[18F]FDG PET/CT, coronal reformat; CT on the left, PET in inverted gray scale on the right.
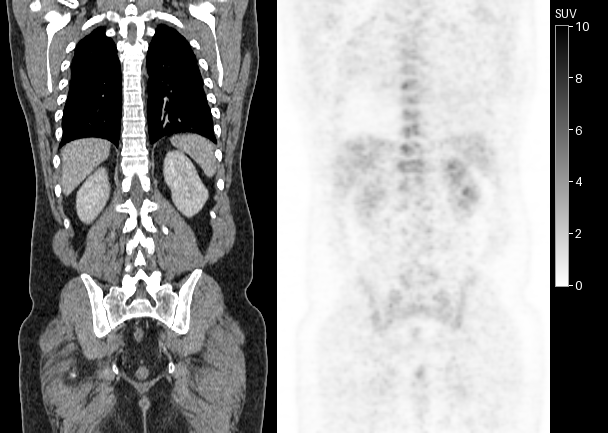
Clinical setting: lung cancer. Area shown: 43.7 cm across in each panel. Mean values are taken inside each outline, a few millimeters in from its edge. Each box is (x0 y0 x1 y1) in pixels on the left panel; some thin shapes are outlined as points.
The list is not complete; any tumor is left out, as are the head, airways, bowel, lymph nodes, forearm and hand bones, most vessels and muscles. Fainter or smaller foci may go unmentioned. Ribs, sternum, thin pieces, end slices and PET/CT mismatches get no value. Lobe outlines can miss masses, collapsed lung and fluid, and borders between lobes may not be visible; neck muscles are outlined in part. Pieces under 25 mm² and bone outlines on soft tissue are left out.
The plane lies in the back part of the trunk.
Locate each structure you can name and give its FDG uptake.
[{"structure": "left kidney", "location": "(163 152 207 216)", "uptake": "mean SUV 2.2, similar to the liver"}, {"structure": "right kidney", "location": "(76 169 109 222)", "uptake": "mean SUV 1.9, similar to the liver"}, {"structure": "liver", "location": "(60 139 109 194)", "uptake": "mean SUV 2.0"}, {"structure": "lower lobe of the left lung", "location": "(146 47 215 141)", "uptake": "mean SUV 0.9, below the liver"}, {"structure": "lower lobe of the right lung", "location": "(60 69 120 145)", "uptake": "mean SUV 0.5, well below the liver"}, {"structure": "upper lobe of the left lung", "location": "(150 24 196 61)", "uptake": "mean SUV 0.8, below the liver"}, {"structure": "upper lobe of the right lung", "location": "(70 28 117 74)", "uptake": "mean SUV 0.9, below the liver"}, {"structure": "spleen", "location": "(171 135 215 177)", "uptake": "mean SUV 1.9, similar to the liver"}, {"structure": "left paraspinal muscles", "location": "(148 234 176 273) and (136 0 151 12)", "uptake": "mean SUV 0.8"}, {"structure": "right paraspinal muscles", "location": "(107 234 131 280) and (108 0 125 14)", "uptake": "mean SUV 0.8"}, {"structure": "left gluteus maximus", "location": "(179 324 242 432)", "uptake": "mean SUV 0.6"}, {"structure": "right gluteus maximus", "location": "outline 52,321 57,322 57,327 62,334 57,353 62,354 63,349 67,347 64,352 65,365 57,375 59,383 71,392 76,392 77,394 82,392 80,399 82,405 90,405 105,397 111,397 112,402 109,410 100,416 92,432 60,432 62,418 58,417 48,396 46,356 42,350 40,338 44,328", "uptake": "mean SUV 0.6"}, {"structure": "left gluteus medius", "location": "(191 274 221 342)", "uptake": "mean SUV 0.6"}, {"structure": "right gluteus medius", "location": "(60 276 92 335)", "uptake": "mean SUV 0.7"}, {"structure": "left iliac bone", "location": "(171 268 200 333)", "uptake": "mean SUV 1.8"}, {"structure": "left pelvic bone", "location": "(168 362 173 372)"}, {"structure": "right iliac bone", "location": "(80 274 109 336)", "uptake": "mean SUV 1.7"}, {"structure": "right pelvic bone", "location": "(112 366 116 372)"}, {"structure": "sacrum", "location": "(103 285 177 327)", "uptake": "mean SUV 1.9"}, {"structure": "right clavicle", "location": "(57 0 76 8)", "uptake": "mean SUV 0.6"}, {"structure": "left humerus", "location": "(219 0 223 1)"}, {"structure": "right humerus", "location": "(30 0 40 10)"}, {"structure": "left scapula", "location": "outline 204,0 207,0 208,2 210,2 213,6 213,18 214,19 213,31 215,36 215,42 218,52 218,57 220,60 221,72 222,73 220,85 219,85 219,73 217,65 217,54 215,46 215,39 210,29 210,26 207,25 204,21 197,20 196,17 193,16 190,12 190,4 199,4 200,2 203,2", "uptake": "mean SUV 1.3"}, {"structure": "right scapula", "location": "outline 49,9 56,9 57,12 58,13 60,13 61,15 62,15 63,13 68,13 68,20 66,22 65,25 63,25 62,27 60,28 60,29 58,29 57,30 56,33 54,33 53,34 53,35 50,39 50,42 48,45 48,51 47,52 47,59 48,60 48,70 49,71 49,74 50,75 50,83 51,84 51,89 50,91 49,91 48,89 48,73 47,72 47,47 48,46 48,36 47,35 47,32 46,31 46,21 44,18 46,13 48,12", "uptake": "mean SUV 1.2"}, {"structure": "vertebrae (parts of 16 levels)", "location": "(126 4 135 14) and (107 9 153 27) and (119 26 125 36) and (136 26 143 40) and (122 43 142 59) and (124 60 140 74) and (124 75 139 87) and (124 88 139 89) and (124 92 141 104) and (122 107 143 119) and (122 122 144 136) and (122 139 147 155) and (122 157 147 175) and (140 176 149 190) and (122 178 130 190) and (116 199 135 228) and (140 199 156 228) and (149 217 154 231) and (122 219 128 231) and (163 227 167 231) and (129 229 150 246) and (150 238 153 252) and (126 244 130 254) and (135 251 144 265) and (126 270 155 284)", "uptake": "mean SUV 2.7"}, {"structure": "right ribs", "location": "(82 15 104 29) and (107 28 114 35) and (117 39 122 51) and (66 43 74 51) and (62 62 68 70) and (60 81 66 89) and (58 96 65 104) and (55 111 62 121) and (56 129 61 140) and (53 156 57 168) and (55 186 59 194) and (65 219 68 226)"}, {"structure": "left ribs", "location": "(155 13 181 27) and (146 28 153 35) and (190 39 198 48) and (141 41 146 51) and (199 60 206 70) and (204 79 210 87) and (207 94 214 102) and (211 109 218 117) and (213 126 219 136) and (215 150 220 160) and (218 180 223 188) and (210 212 214 216)"}]
Increased uptake in or close to the left kidney lies at (172 165 176 168) and (186 189 190 194); highest among them: SUV up to 4.6 here.